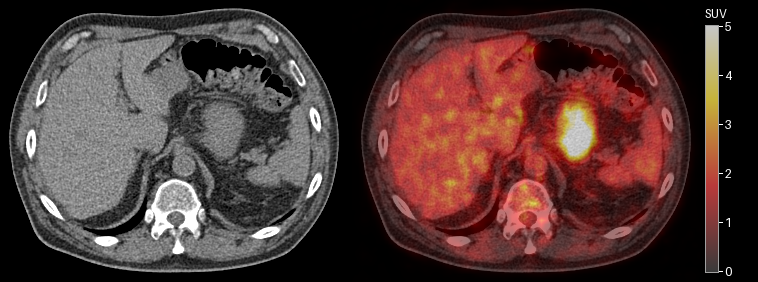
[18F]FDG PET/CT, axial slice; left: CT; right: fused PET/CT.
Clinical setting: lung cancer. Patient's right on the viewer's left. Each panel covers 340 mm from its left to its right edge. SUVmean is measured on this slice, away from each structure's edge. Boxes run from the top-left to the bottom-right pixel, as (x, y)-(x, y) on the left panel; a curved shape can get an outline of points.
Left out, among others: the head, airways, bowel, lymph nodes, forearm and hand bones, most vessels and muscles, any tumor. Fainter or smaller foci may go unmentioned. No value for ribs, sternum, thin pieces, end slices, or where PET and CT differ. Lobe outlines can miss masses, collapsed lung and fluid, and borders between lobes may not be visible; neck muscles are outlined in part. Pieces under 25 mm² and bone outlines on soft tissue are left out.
Abdominal level.
[{"structure": "right adrenal gland", "location": "(136, 152)-(140, 161)"}, {"structure": "liver", "location": "(38, 35)-(174, 218)", "uptake": "SUVmean about 1.9"}, {"structure": "right lower lobe", "location": "(96, 203)-(144, 234)"}, {"structure": "spleen", "location": "(249, 106)-(309, 185)", "uptake": "SUVmean about 1.8"}, {"structure": "stomach", "location": "(202, 103)-(243, 156) and (152, 52)-(188, 97)", "uptake": "SUVmean about 3.6; within 1 cm of its outline or inside it: peak over SUV 5, where the scale ends"}, {"structure": "aorta", "location": "(172, 154)-(195, 176)", "uptake": "SUVmean about 1.8"}, {"structure": "inferior vena cava", "location": "(135, 138)-(152, 150)"}, {"structure": "portal and splenic vein", "location": "(119, 98)-(129, 108)"}, {"structure": "left deep back muscles", "location": "(184, 232)-(249, 258)", "uptake": "SUVmean about 0.7"}, {"structure": "right deep back muscles", "location": "(118, 234)-(171, 258)", "uptake": "SUVmean about 0.8"}, {"structure": "vertebrae (parts of two levels)", "location": "(152, 180)-(200, 239) and (173, 242)-(183, 253)", "uptake": "SUVmean about 2.0"}, {"structure": "right ribs", "location": "(36, 80)-(46, 104) and (27, 129)-(34, 156) and (41, 195)-(61, 218) and (146, 210)-(152, 221) and (95, 237)-(117, 245)"}, {"structure": "left ribs", "location": "(290, 60)-(305, 85) and (310, 108)-(318, 130) and (307, 172)-(320, 196) and (199, 209)-(202, 218) and (253, 226)-(280, 238)"}]